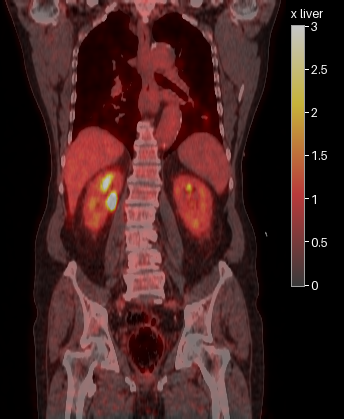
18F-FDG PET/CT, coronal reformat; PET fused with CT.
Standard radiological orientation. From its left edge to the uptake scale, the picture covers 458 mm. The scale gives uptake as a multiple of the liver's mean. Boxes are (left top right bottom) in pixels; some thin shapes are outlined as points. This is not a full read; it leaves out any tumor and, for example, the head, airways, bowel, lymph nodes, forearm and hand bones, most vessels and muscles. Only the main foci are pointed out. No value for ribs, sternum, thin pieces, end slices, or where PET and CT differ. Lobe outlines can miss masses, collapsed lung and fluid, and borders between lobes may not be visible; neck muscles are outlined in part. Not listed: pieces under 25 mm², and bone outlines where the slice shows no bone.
The plane lies in the back part of the trunk.
Anatomy and uptake:
- Left kidney: (174 175 211 234); about 1.1 x liver
- Right kidney: (84 169 123 230); about 1.3 x liver
- Liver: (65 128 124 215); here 1.0 times the whole liver's mean
- Lower lobe of the left lung: (172 84 220 149); about 0.5 x liver
- Lower lobe of the right lung: (72 75 141 152); about 0.4 x liver
- Middle lobe of the right lung: (77 88 103 96)
- Upper lobe of the left lung: (153 13 213 87); about 0.2 x liver
- Upper lobe of the right lung: (77 13 137 93); about 0.3 x liver
- Spleen: (178 134 228 193); about 0.7 x liver
- Aorta: (157 106 181 146) and (151 44 174 68); about 0.8 x liver
- Pulmonary artery: (165 69 176 77)
- Left gluteus medius: (222 278 246 343); about 0.3 x liver
- Right gluteus medius: (48 278 70 352); about 0.3 x liver
- Left gluteus minimus: (211 297 225 343); about 0.4 x liver
- Right gluteus minimus: (66 297 83 349); about 0.3 x liver
- Left psoas muscle: (161 194 181 274); about 0.3 x liver
- Left iliopsoas muscle: (188 275 215 302); about 0.2 x liver
- Right psoas muscle: (106 194 124 277); about 0.3 x liver
- Right iliopsoas muscle: (78 272 107 302); about 0.3 x liver
- Left iliac bone and acetabulum: outline 219,263 226,263 230,269 231,277 218,291 212,306 210,316 212,340 198,340 192,346 188,346 185,350 185,355 190,360 190,365 186,365 185,368 175,368 177,350 185,327 184,313 186,306 189,306 190,303 197,303 198,300 203,300 204,297 207,297 208,294 215,290 220,277; about 0.3 x liver
- Left ischiopubic ramus and ischium: (157 375 165 390)
- Right iliac bone and acetabulum: outline 68,263 75,263 75,277 83,293 90,300 99,303 102,309 105,310 107,316 106,327 116,356 118,371 114,371 113,368 106,368 103,365 106,359 106,353 103,349 100,349 99,346 83,346 81,343 81,338 84,334 84,313 81,300 73,287 72,281 65,274; about 0.4 x liver
- Right ischiopubic ramus and ischium: (125 378 135 390)
- Left clavicle: (191 0 201 5)
- Right clavicle: (87 0 97 5)
- Left femur: (183 338 229 418); about 0.2 x liver
- Right femur: (63 341 107 418); about 0.3 x liver
- Left humerus: (230 0 257 21); about 0.2 x liver
- Right humerus: (31 0 58 24); about 0.1 x liver
- Left scapula: (213 0 222 5) and (239 88 242 99) and (232 19 237 21)
- Right scapula: (67 0 73 2)
- Vertebrae (parts of 11 levels): (134 0 157 8) and (139 9 149 18) and (142 122 148 127) and (137 128 154 143) and (133 147 159 162) and (131 166 161 183) and (128 184 159 205) and (125 206 154 224) and (125 228 157 249) and (128 250 160 271) and (125 272 164 299); about 0.7 x liver
- Right ribs: (93 16 106 27) and (78 34 86 40) and (73 50 77 55) and (72 63 76 68) and (72 75 76 83) and (71 91 75 102) and (70 109 74 121) and (68 131 71 143) and (61 156 64 165) and (59 181 62 193)
- Left ribs: (183 16 196 24) and (202 31 211 40) and (211 47 215 52) and (213 59 217 65) and (214 75 218 80) and (215 88 220 96) and (217 103 221 115) and (220 125 223 137) and (227 150 229 158) and (230 178 232 190)
Increased uptake in or close to the left kidney lies at (188 184 189 190); up to 2.1 x liver. On PET there is increased uptake at (101 175 111 190) and (106 191 116 208), in or next to the right kidney (highest among them: peak above the display maximum of 3 x liver).